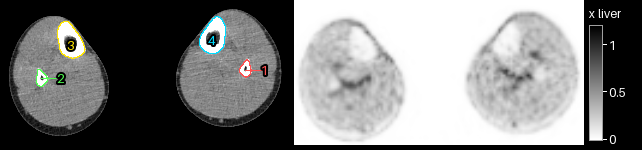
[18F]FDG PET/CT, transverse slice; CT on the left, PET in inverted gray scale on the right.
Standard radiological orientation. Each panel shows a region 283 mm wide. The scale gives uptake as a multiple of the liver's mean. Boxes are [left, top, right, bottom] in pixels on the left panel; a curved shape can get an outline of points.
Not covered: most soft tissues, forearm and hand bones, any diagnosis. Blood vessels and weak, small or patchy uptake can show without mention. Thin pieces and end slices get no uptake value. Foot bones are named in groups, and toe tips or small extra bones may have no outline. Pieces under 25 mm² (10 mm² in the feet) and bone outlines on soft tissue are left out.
Lower legs.
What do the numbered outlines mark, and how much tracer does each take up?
1: left fibula
2: right fibula
3: right tibia, about 0.1 x liver
4: left tibia, about 0.1 x liver